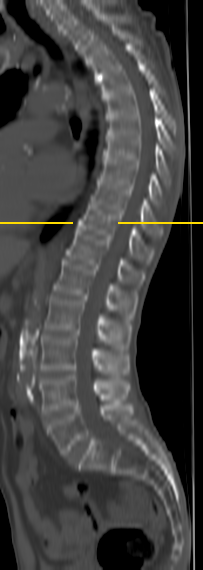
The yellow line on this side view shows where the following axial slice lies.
The slice is at T11.
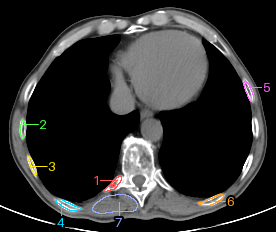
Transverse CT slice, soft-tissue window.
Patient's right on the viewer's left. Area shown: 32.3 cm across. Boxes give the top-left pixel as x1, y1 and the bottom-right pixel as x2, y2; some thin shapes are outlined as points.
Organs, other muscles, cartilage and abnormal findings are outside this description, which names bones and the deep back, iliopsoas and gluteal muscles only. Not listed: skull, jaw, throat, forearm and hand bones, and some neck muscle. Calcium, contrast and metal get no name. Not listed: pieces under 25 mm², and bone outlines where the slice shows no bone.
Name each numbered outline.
1: right rib 11
2: right rib 8
3: right rib 9
4: right rib 10
5: left rib 7
6: left rib 10
7: right paraspinal muscles
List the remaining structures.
Part of T10: x1=131 y1=187 x2=151 y2=205
T11: x1=120 y1=140 x2=155 y2=187
Left rib 6: x1=214 y1=43 x2=227 y2=54
Left rib 8: x1=252 y1=119 x2=257 y2=136
Left rib 9: x1=242 y1=155 x2=251 y2=177
Left rib 11: x1=156 y1=171 x2=172 y2=190
Right rib 7: x1=25 y1=82 x2=35 y2=101
Sternum: x1=133 y1=25 x2=140 y2=31
Left paraspinal muscles: x1=146 y1=193 x2=189 y2=211